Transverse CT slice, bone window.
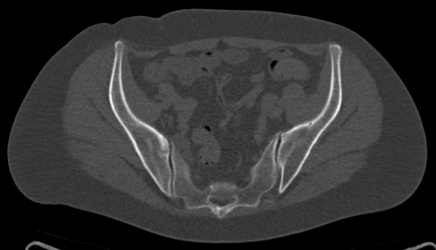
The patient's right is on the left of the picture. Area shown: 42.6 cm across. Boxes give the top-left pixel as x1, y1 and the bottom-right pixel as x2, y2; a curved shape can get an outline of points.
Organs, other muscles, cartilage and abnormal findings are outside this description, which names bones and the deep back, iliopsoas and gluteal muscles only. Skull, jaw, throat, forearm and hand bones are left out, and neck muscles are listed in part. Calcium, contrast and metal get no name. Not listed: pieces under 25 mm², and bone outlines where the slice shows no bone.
The slice passes through the pelvis.
Left iliac bone: outline 330,44 338,44 342,49 340,108 318,136 297,174 279,192 276,153 281,135 317,115 326,103 332,80. The right iliac bone is at outline 116,41 123,44 121,85 128,105 168,141 169,192 162,191 142,165 132,141 110,106 109,86. Sacrum at outline 273,138 277,138 275,182 268,191 261,193 257,205 236,206 223,217 218,217 208,206 187,209 186,201 173,195 173,147 188,166 191,185 199,192 210,184 224,183 245,189 252,180 252,167. Left gluteus maximus at outline 353,153 362,153 365,158 363,165 345,180 300,202 281,203 307,176. The right gluteus maximus is at outline 70,141 89,144 114,156 180,212 166,211 105,182 70,154 67,146. Left gluteus medius: outline 355,64 365,70 377,96 380,106 377,134 363,145 307,166 316,147 358,111. Right gluteus medius: outline 90,56 97,59 97,66 89,89 89,103 101,122 134,150 137,156 134,162 106,146 76,137 65,128 65,103 73,75. Left gluteus minimus: x1=329 y1=56 x2=355 y2=131. Right gluteus minimus: x1=90 y1=53 x2=120 y2=131. Left iliopsoas muscle at x1=279 y1=55 x2=331 y2=123. Right iliopsoas muscle at x1=122 y1=66 x2=172 y2=120.